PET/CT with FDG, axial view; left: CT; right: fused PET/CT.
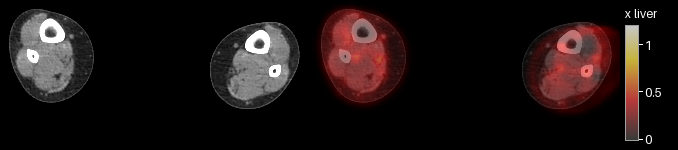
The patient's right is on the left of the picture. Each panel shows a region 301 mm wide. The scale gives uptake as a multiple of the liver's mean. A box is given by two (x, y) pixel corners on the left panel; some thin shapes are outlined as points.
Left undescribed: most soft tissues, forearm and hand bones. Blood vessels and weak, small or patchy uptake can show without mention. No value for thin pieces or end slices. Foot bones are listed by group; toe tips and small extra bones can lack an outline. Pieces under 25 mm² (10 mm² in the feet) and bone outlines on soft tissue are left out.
The slice passes through the lower legs.
On this slice:
- Left fibula: (269, 64)-(280, 77)
- Right fibula: (27, 49)-(38, 62)
- Left tibia: (245, 30)-(270, 54); mean uptake 0.2 times the liver's
- Right tibia: (39, 18)-(64, 43); mean uptake 0.1 times the liver's